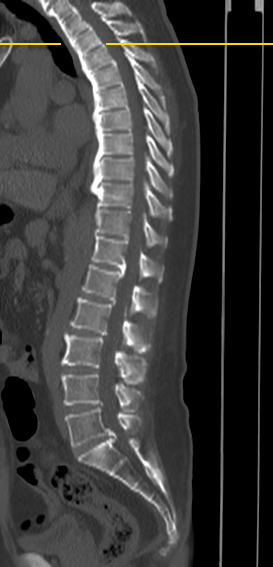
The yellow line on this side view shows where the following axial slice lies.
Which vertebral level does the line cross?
The line runs through the body of T3.
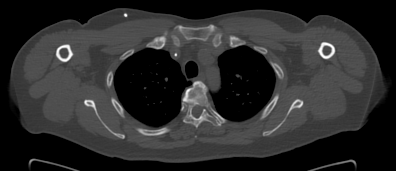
Transverse CT slice, bone window.
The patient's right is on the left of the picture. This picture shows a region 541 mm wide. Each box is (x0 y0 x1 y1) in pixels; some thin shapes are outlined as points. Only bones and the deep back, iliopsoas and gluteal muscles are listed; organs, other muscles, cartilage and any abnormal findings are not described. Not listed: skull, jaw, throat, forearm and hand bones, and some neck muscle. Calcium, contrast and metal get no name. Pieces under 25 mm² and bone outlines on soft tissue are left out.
T3 vertebra: (184 81 207 106). Part of T4 at outline 189,105 194,105 190,110 194,118 199,118 202,110 205,109 219,124 214,125 205,120 196,128 193,124 185,122 183,120. Left 1st rib at (230 36 244 46). Left 2nd rib: (254 46 266 53). Left 3rd rib at (270 62 282 78). The left 4th rib is at (260 93 278 119) and (207 104 225 123). Right 1st rib at (146 35 165 47). Right 2nd rib: (120 48 133 58). The right 3rd rib is at (107 71 111 86). Right 4th rib: (111 97 123 117) and (181 104 185 111). The right 5th rib is at (137 127 169 135). Sternum: (175 25 215 40). The left clavicle is at (212 33 222 46). Right clavicle: (171 35 179 45). Left humerus: (318 42 334 58). The right humerus is at (56 44 72 61). The left scapula is at outline 295,99 302,100 302,105 299,108 291,110 284,121 275,130 264,135 264,131 273,129 283,120. The right scapula is at outline 86,99 92,99 102,121 112,131 124,135 123,138 113,134 103,125 94,110 85,105 84,101. Left deep back muscles at (199 123 220 136). Right deep back muscles at (173 124 194 140).